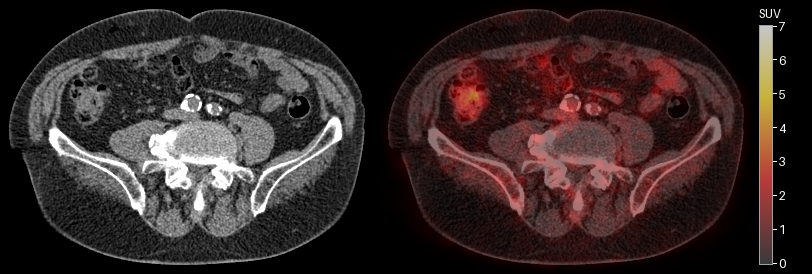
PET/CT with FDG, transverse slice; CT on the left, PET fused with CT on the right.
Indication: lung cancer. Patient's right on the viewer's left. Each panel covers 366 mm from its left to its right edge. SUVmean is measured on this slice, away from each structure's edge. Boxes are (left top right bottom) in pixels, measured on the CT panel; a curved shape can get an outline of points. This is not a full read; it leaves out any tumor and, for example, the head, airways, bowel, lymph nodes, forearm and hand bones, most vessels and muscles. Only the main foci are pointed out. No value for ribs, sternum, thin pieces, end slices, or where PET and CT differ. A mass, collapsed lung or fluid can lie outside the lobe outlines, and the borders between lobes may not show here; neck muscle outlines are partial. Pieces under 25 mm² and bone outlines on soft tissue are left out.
Pelvis.
Left common iliac artery: (206 103 222 115). Right common iliac artery, (181 94 200 112), SUVmean 1.9. Left common iliac vein at (183 113 199 119). The right common iliac vein is at (165 108 184 119). The left deep back muscles are at (208 194 248 235), SUVmean 0.7. The right deep back muscles are at (149 185 191 233), SUVmean 0.6. Left gluteus medius outline 328,149 334,153 333,161 313,184 287,201 279,204 271,201 278,183: SUVmean 0.8. The right gluteus medius is at outline 58,157 85,163 107,174 122,188 124,199 118,201 75,178 60,167, SUVmean 0.9. Left psoas (232 114 271 159): SUVmean 0.8. Right psoas (111 120 157 159): SUVmean 0.8. Left ilium outline 334,116 341,122 341,138 310,161 286,173 268,194 264,210 254,216 251,196 263,171 302,156: SUVmean 1.0. Right ilium outline 52,126 84,153 125,163 144,189 142,215 132,209 128,193 113,176 88,162 58,152 49,142: SUVmean 1.2. The vertebrae (parts of two levels) are at (149 136 154 145) and outline 152,148 177,160 183,156 224,157 229,163 250,169 253,176 246,181 235,175 230,184 226,184 212,173 212,169 217,167 214,162 183,161 187,172 172,179 169,185 162,168 153,172 143,170 148,160 161,159 and (172 176 190 188) and (212 179 225 188) and (194 194 202 209), SUVmean 1.2.